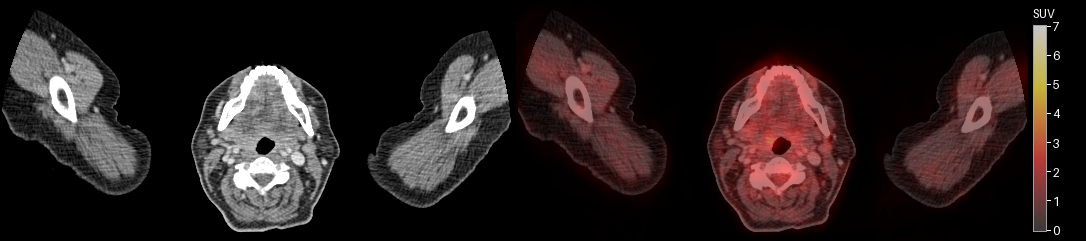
18F-FDG PET/CT, axial view; CT on the left, PET fused with CT on the right.
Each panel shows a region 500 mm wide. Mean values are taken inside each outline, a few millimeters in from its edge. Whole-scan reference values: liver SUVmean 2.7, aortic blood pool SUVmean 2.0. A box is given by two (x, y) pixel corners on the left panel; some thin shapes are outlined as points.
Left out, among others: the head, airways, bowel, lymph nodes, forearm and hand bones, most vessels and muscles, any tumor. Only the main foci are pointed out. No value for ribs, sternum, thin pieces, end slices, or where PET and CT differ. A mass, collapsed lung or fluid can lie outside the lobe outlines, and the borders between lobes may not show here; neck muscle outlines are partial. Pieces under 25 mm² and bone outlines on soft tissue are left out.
Level of the middle cervical spine.
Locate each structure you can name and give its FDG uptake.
The left humerus is at (446, 95)-(475, 132), SUVmean about 0.9. Right humerus, (49, 75)-(76, 122), SUVmean about 1.1. Cervical vertebrae (parts of two levels), (235, 157)-(287, 195) and (281, 163)-(287, 170) and (233, 173)-(243, 182), SUVmean about 2.0.